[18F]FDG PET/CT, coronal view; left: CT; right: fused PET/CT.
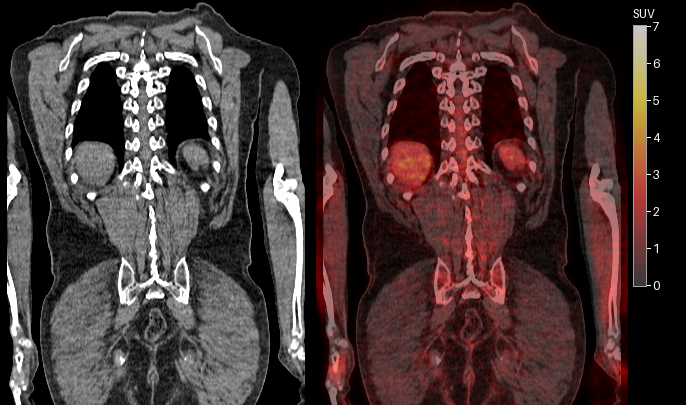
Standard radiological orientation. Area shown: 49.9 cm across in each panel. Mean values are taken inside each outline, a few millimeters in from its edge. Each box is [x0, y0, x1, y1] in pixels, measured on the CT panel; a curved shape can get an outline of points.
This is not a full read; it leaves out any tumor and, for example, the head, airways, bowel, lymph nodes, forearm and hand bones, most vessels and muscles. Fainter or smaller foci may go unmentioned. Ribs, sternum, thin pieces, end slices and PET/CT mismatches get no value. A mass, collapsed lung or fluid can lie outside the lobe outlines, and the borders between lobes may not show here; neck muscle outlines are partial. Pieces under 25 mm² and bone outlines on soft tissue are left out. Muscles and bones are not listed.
The plane lies in the back part of the trunk.
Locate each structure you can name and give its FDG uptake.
On this slice:
Liver: [75, 142, 114, 185]; SUVmean 2.6
Left lower lobe: [166, 67, 206, 160]; SUVmean 0.7
Right lower lobe: [73, 67, 123, 168]; SUVmean 0.7
Right upper lobe: [94, 64, 106, 70]
Spleen: [183, 144, 208, 170]; SUVmean 2.4